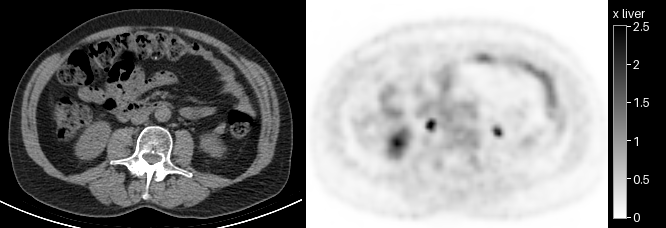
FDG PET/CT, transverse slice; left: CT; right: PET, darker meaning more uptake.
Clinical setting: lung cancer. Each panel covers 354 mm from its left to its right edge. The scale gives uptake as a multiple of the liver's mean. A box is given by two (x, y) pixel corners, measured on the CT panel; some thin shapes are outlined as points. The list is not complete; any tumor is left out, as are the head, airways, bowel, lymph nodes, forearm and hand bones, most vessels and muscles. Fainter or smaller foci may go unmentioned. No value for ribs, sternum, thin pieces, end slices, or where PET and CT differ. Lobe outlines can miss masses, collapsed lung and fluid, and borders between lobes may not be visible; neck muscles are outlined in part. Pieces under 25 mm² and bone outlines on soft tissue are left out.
Abdomen.
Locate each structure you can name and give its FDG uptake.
Left kidney: (200, 134)-(225, 157). Right kidney at (75, 121)-(111, 158). The aorta is at (154, 108)-(171, 121). Inferior vena cava: (131, 114)-(148, 124). Left deep back muscles (153, 177)-(205, 206): mean uptake 0.4 times the liver's. The right deep back muscles are at (91, 169)-(143, 204), mean uptake 0.4 times the liver's. Left psoas, (175, 131)-(191, 165), mean uptake 0.3 times the liver's. Right psoas (107, 128)-(132, 158): mean uptake 0.5 times the liver's. The vertebrae (parts of two levels) are at outline (147, 127) (160, 127) (168, 132) (171, 138) (170, 162) (191, 176) (172, 172) (161, 179) (160, 169) (156, 167) (147, 187) (148, 175) (143, 166) (133, 174) (124, 164) (111, 163) (113, 160) (132, 156) (138, 137) and (139, 167)-(144, 174) and (157, 169)-(159, 176), mean uptake 0.8 times the liver's.
Increased uptake in or close to the right kidney lies at (88, 139)-(94, 146); peak uptake 2.4 times the liver's mean.
There is increased uptake at (121, 121)-(127, 128) and (190, 130)-(193, 134) (highest among them: peak above 2.5 times the liver's mean, the top of the scale).